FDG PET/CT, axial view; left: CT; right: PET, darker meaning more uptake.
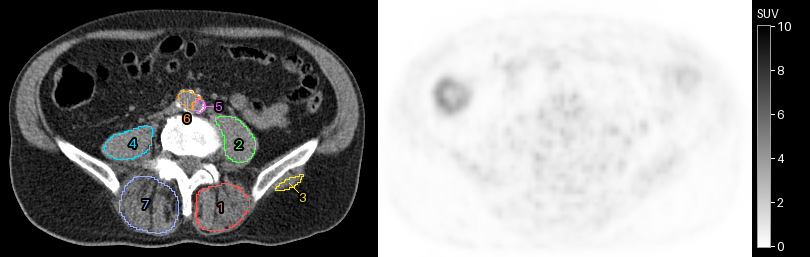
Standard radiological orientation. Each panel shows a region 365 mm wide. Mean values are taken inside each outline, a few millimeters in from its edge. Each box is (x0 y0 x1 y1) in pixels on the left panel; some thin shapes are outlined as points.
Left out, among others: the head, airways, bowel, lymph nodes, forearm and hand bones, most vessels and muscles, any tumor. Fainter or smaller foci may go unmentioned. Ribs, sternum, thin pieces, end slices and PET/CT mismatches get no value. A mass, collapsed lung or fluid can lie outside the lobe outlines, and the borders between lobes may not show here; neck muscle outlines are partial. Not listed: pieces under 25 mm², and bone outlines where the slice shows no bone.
Lower abdomen, at the iliac crests.
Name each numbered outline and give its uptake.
1: left deep back muscles, SUVmean 0.7
2: left psoas, SUVmean 0.9
3: left gluteus medius
4: right psoas, SUVmean 0.7
5: left common iliac artery
6: aorta
7: right deep back muscles, SUVmean 0.6
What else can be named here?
Left ilium: outline 312,139 317,139 317,145 309,158 303,164 285,170 255,201 252,190 259,174; SUVmean 0.9
Right ilium: outline 56,137 109,166 118,182 117,192 113,193 97,175 68,158; SUVmean 1.0
Vertebrae (parts of two levels): (161 116 217 155) and (150 160 161 169) and (159 160 174 176) and (204 163 218 181) and outline 172,166 178,166 188,180 201,170 212,179 212,182 201,182 192,190 191,212 187,215 182,212 184,199 178,180 165,178; SUVmean 1.0